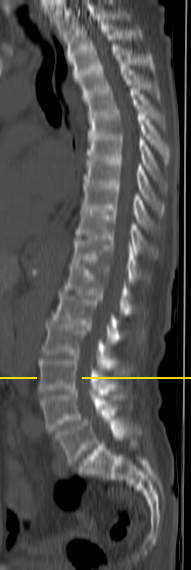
The yellow line on this side view shows where the following axial slice lies.
The slice is at L3.
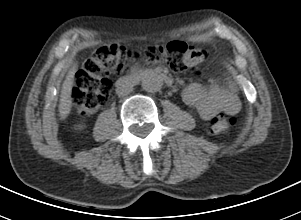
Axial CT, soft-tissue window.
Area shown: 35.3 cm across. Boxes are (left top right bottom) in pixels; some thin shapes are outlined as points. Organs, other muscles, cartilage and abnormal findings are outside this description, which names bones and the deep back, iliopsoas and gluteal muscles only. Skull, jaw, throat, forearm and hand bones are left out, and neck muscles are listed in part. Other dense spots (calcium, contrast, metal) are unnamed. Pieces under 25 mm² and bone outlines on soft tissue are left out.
On this slice:
Part of L2: (131 144 136 150) and (151 141 156 147)
L3 vertebra: outline 134,96 151,99 158,123 167,129 159,134 158,140 151,136 147,143 150,169 146,172 142,147 139,144 137,147 136,143 130,147 126,142 116,139 125,127 122,120 123,104
Left deep back muscles: (154 139 206 182)
Right deep back muscles: (93 150 141 186)
Left psoas: (163 102 193 129)
Right psoas: (93 108 118 140)